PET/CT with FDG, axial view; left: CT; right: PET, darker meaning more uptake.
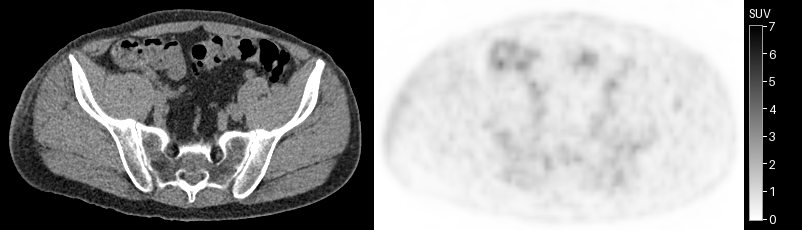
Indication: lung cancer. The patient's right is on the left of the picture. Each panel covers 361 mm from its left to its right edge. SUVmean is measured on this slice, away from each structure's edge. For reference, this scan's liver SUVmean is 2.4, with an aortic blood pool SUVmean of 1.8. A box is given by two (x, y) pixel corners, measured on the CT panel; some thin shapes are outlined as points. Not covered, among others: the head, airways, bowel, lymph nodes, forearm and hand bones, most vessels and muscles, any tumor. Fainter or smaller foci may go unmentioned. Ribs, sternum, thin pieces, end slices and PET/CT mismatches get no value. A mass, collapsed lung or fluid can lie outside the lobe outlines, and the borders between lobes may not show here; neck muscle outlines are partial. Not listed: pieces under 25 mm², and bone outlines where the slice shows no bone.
The slice passes through the pelvis.
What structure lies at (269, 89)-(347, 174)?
Left gluteus medius, mean SUV 0.5.
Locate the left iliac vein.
At (228, 104)-(242, 120).
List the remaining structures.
Sacrum: (137, 125)-(253, 201); mean SUV 1.2
Right gluteus minimus: outline (63, 65) (70, 73) (74, 97) (97, 126) (72, 114) (58, 97) (55, 79); mean SUV 0.8
Right paraspinal muscles: (157, 187)-(185, 205); mean SUV 0.6
Right iliac artery: (145, 70)-(156, 80)
Left gluteus maximus: (254, 162)-(330, 200); mean SUV 0.5
Left iliac artery: (246, 70)-(253, 77)
Right iliac bone: outline (69, 55) (84, 72) (94, 100) (118, 119) (133, 119) (137, 124) (134, 129) (150, 182) (148, 191) (138, 188) (132, 181) (111, 132) (78, 101); mean SUV 1.1
Left iliac bone: outline (319, 59) (324, 66) (313, 108) (304, 120) (277, 139) (257, 185) (245, 197) (235, 197) (232, 190) (251, 154) (252, 133) (258, 129) (274, 129) (297, 111); mean SUV 1.2
Right gluteus medius: (34, 81)-(117, 165); mean SUV 0.6
Right iliopsoas muscle: (83, 59)-(151, 117); mean SUV 0.7
Right gluteus maximus: (40, 150)-(133, 197); mean SUV 0.4
Left iliopsoas muscle: (237, 62)-(313, 128); mean SUV 0.6
Left gluteus minimus: outline (322, 73) (328, 73) (333, 82) (330, 98) (318, 120) (302, 128) (300, 125) (317, 103); mean SUV 0.6
Right iliac vein: (152, 90)-(165, 106)
Left paraspinal muscles: (197, 190)-(227, 206); mean SUV 0.3